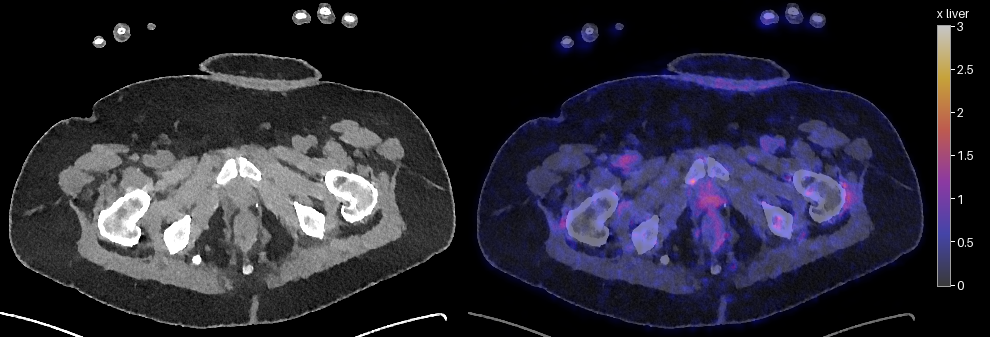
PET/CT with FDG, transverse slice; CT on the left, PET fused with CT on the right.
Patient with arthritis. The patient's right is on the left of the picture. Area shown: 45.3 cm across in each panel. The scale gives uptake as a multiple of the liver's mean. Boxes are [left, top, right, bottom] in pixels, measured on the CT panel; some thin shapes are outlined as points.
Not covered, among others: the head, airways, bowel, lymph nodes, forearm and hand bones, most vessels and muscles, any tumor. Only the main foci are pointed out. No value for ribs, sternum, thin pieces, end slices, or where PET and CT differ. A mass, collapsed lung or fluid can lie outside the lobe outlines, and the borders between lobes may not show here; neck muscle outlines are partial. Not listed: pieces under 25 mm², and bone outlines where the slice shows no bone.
The slice passes through the pelvis.
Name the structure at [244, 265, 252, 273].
Coccyx or lowest sacrum.
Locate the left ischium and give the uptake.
At [295, 203, 324, 238]; mean uptake 0.7 times the liver's.
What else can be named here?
Right iliopsoas: [123, 167, 145, 185]; mean uptake 0.4 times the liver's
Left femur: [325, 170, 378, 221]; mean uptake 0.3 times the liver's
Right ischium: [164, 216, 189, 255]; mean uptake 0.5 times the liver's
Right femoral vein: [160, 154, 168, 162]
Left pubic body: [239, 157, 261, 182]; mean uptake 0.5 times the liver's
Right femur: [98, 189, 149, 244]; mean uptake 0.3 times the liver's
Left gluteus maximus: outline 388,211 394,212 399,220 399,230 390,239 290,282 272,283 267,277 275,266 298,249 362,234; mean uptake 0.3 times the liver's
Left femoral vein: [294, 137, 305, 146]
Left iliopsoas: [324, 141, 348, 165]; mean uptake 0.3 times the liver's
Right pubic body: [216, 159, 237, 185]; mean uptake 0.5 times the liver's
Left femoral artery: [308, 135, 316, 145]
Right gluteus maximus: outline 90,241 123,257 170,258 213,269 225,278 226,287 211,293 106,267 87,256 84,246; mean uptake 0.3 times the liver's